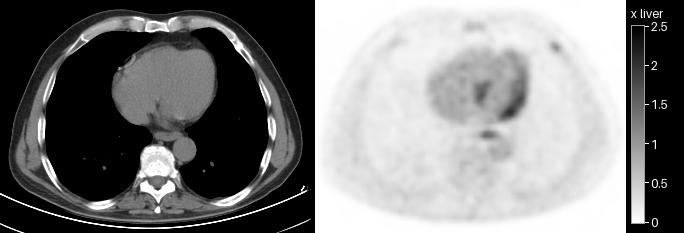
[18F]FDG PET/CT, transverse slice; CT on the left, PET in inverted gray scale on the right.
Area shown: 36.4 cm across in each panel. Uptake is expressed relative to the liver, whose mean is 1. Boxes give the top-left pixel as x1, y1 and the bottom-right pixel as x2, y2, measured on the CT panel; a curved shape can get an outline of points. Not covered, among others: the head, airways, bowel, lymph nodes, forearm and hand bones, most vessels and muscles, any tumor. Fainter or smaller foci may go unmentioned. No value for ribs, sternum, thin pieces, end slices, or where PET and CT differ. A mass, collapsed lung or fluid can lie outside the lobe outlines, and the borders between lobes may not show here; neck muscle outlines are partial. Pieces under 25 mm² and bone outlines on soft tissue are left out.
Thoracic level.
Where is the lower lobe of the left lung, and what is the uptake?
At x1=181 y1=74 x2=267 y2=198; about 0.2 x liver.
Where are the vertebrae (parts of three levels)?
At x1=141 y1=147 x2=175 y2=176 and x1=142 y1=182 x2=148 y2=186 and x1=163 y1=182 x2=172 y2=187 and x1=141 y1=185 x2=173 y2=200 and x1=155 y1=207 x2=159 y2=212.
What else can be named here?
Left ribs: x1=231 y1=38 x2=253 y2=65 and x1=260 y1=83 x2=270 y2=105 and x1=268 y1=118 x2=274 y2=140 and x1=261 y1=151 x2=270 y2=174 and outline 245,189 247,189 248,192 242,198 230,205 213,204 213,202 234,196
Middle lobe of the right lung: x1=58 y1=32 x2=150 y2=76; about 0.1 x liver
Lower lobe of the right lung: x1=46 y1=67 x2=150 y2=200; about 0.2 x liver
Aorta: x1=173 y1=137 x2=196 y2=162; about 0.7 x liver
Left ventricle: x1=164 y1=55 x2=209 y2=116; about 1.0 x liver
Right ventricle: x1=132 y1=44 x2=186 y2=95; about 0.7 x liver
Upper lobe of the left lung: outline 202,28 212,28 222,33 253,73 234,78 218,98 219,76 215,55 192,32; about 0.2 x liver
Right paraspinal muscles: x1=121 y1=195 x2=153 y2=210; about 0.3 x liver
Left paraspinal muscles: x1=162 y1=195 x2=197 y2=210; about 0.3 x liver
Right atrium: x1=111 y1=68 x2=157 y2=124; about 0.8 x liver
Right ribs: x1=69 y1=36 x2=86 y2=51 and x1=43 y1=76 x2=54 y2=102 and x1=38 y1=119 x2=44 y2=145 and x1=43 y1=160 x2=60 y2=190 and x1=134 y1=174 x2=141 y2=186 and x1=91 y1=200 x2=113 y2=208
Sternum: x1=144 y1=21 x2=170 y2=31
Heart muscle: outline 192,49 202,49 210,54 216,66 216,83 209,107 198,118 188,120 183,117 202,104 209,88 210,66 203,55 192,54 184,61 175,82 165,93 163,102 159,98 159,92 177,60; up to 2.1 x liver
Left atrium: x1=159 y1=104 x2=182 y2=124